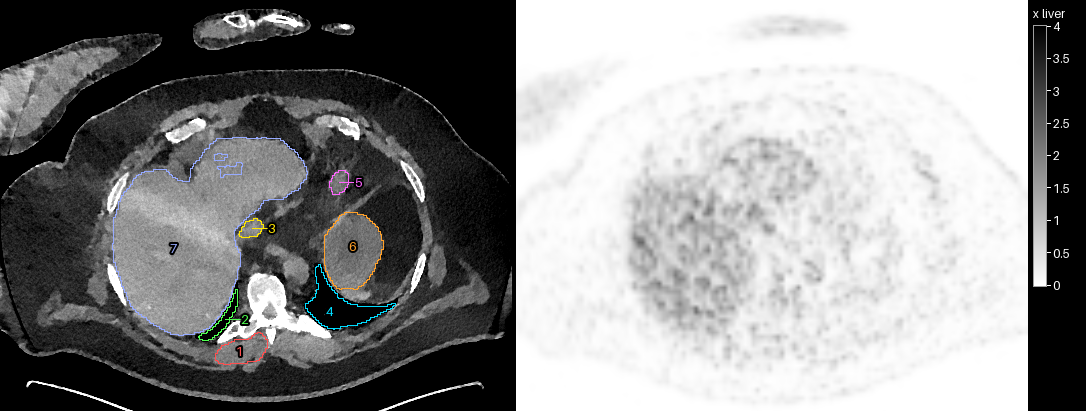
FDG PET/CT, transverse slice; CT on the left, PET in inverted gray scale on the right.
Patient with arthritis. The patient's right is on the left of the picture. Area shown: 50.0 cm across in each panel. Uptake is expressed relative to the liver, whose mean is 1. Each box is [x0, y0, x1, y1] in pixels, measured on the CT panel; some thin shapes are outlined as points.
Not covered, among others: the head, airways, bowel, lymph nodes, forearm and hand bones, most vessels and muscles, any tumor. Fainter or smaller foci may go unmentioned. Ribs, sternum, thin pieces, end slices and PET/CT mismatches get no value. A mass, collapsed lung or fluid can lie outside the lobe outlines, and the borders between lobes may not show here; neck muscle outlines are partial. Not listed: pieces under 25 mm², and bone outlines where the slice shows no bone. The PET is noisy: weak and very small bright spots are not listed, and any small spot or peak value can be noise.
Lower chest and upper abdomen.
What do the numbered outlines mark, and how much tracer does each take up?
1: right deep back muscles, mean uptake 0.4 times the liver's
2: right lower lobe
3: inferior vena cava, mean uptake 1.2 times the liver's
4: left lower lobe, mean uptake 0.3 times the liver's
5: myocardium
6: stomach, mean uptake 0.3 times the liver's
7: liver, here 1.0 times the whole liver's mean
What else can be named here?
Spleen: [339, 289, 375, 302]
Aorta: [282, 255, 309, 282]; mean uptake 0.8 times the liver's
Left deep back muscles: [275, 330, 330, 360]; mean uptake 0.3 times the liver's
Vertebrae (parts of two levels): [239, 274, 301, 337] and [267, 330, 275, 343]; mean uptake 0.7 times the liver's
Right ribs: [107, 175, 126, 215] and [109, 265, 126, 306] and [217, 320, 242, 342]
Left ribs: outline 401,162 408,165 419,179 424,190 424,201 422,203 and [409, 256, 424, 294] and [297, 314, 328, 337]